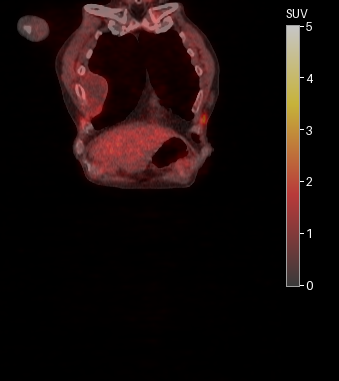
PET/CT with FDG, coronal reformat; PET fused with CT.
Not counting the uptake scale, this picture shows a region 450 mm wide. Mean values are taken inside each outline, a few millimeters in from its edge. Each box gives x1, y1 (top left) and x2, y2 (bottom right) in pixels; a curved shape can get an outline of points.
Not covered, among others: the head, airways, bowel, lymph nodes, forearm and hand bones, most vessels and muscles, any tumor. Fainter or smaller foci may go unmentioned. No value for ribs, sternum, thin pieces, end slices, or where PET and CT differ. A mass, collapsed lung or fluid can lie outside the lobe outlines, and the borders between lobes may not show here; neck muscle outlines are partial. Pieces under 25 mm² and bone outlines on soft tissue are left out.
The plane lies in the front part of the trunk.
The liver is at x1=90 y1=124 x2=173 y2=172, SUVmean 1.3. Right middle lobe, x1=92 y1=86 x2=141 y2=129, SUVmean 0.3. Left upper lobe x1=139 y1=32 x2=197 y2=119: SUVmean 0.3. Right upper lobe x1=90 y1=36 x2=144 y2=93: SUVmean 0.3. Stomach x1=151 y1=135 x2=188 y2=168: SUVmean 0.3. The left thyroid lobe is at x1=143 y1=0 x2=148 y2=1. Right ventricle at x1=151 y1=98 x2=157 y2=104. The left clavicle is at x1=149 y1=2 x2=176 y2=22, SUVmean 0.9. The right clavicle is at x1=85 y1=4 x2=126 y2=23, SUVmean 0.5. Right humerus at x1=24 y1=26 x2=29 y2=33. Sternum at x1=123 y1=21 x2=138 y2=35 and x1=141 y1=19 x2=154 y2=29. Right ribs: x1=108 y1=21 x2=113 y2=31 and x1=95 y1=32 x2=101 y2=38 and x1=87 y1=51 x2=91 y2=57 and x1=78 y1=66 x2=84 y2=74 and x1=76 y1=84 x2=84 y2=100. The left ribs are at x1=163 y1=17 x2=172 y2=31 and x1=180 y1=32 x2=184 y2=42 and x1=187 y1=49 x2=193 y2=55 and x1=194 y1=66 x2=201 y2=76 and x1=196 y1=90 x2=201 y2=100.